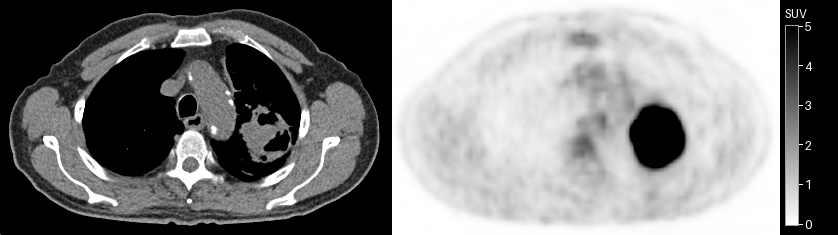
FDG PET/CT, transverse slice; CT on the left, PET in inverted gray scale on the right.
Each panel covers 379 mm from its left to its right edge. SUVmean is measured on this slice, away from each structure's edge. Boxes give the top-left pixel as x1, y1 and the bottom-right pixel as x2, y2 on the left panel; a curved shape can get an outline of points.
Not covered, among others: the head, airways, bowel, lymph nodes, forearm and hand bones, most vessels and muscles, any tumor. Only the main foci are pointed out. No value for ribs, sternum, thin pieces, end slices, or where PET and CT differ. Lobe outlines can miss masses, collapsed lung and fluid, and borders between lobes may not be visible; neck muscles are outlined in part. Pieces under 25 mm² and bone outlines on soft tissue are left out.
The slice passes through the chest.
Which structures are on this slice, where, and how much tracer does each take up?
| Structure | Location | Uptake |
|---|---|---|
| left lower lobe | x1=227 y1=170 x2=253 y2=179 | - |
| left upper lobe | x1=227 y1=45 x2=299 y2=126 and outline 213,140 223,140 233,145 237,149 235,153 239,154 238,161 257,175 273,172 254,179 238,170 225,169 211,144 | SUVmean 0.7 |
| right upper lobe | x1=83 y1=50 x2=182 y2=175 | SUVmean 0.5 |
| aorta | x1=191 y1=65 x2=235 y2=135 | SUVmean 1.6 |
| left deep back muscles | x1=193 y1=180 x2=224 y2=204 | SUVmean 1.1 |
| right deep back muscles | x1=154 y1=179 x2=184 y2=201 | SUVmean 1.0 |
| left scapula | outline 328,137 338,137 339,140 326,150 319,171 294,192 294,201 268,207 271,200 285,196 317,170 321,161 323,141 | - |
| right scapula | outline 45,136 53,136 56,139 61,165 73,179 92,192 111,198 116,203 106,200 89,201 87,191 62,171 55,151 44,143 | - |
| sternum | x1=172 y1=29 x2=210 y2=46 | - |
| vertebra | x1=167 y1=133 x2=221 y2=187 | SUVmean 2.5 |
| right ribs | x1=117 y1=43 x2=144 y2=62 and x1=76 y1=100 x2=84 y2=122 and x1=79 y1=148 x2=109 y2=179 | - |
| left ribs | x1=244 y1=37 x2=272 y2=59 and x1=299 y1=111 x2=309 y2=138 and x1=208 y1=154 x2=212 y2=163 and x1=260 y1=165 x2=292 y2=186 | - |
An area of increased uptake lies in the left lung field, in or next to the left upper lobe, covering x1=237 y1=104 x2=292 y2=168; peak above SUV 5, the top of the scale.